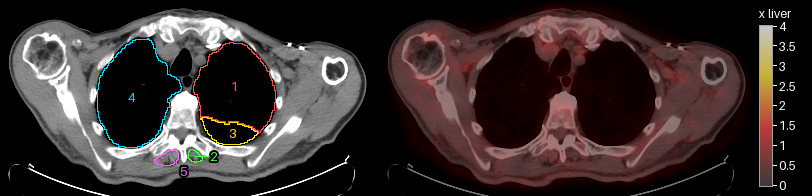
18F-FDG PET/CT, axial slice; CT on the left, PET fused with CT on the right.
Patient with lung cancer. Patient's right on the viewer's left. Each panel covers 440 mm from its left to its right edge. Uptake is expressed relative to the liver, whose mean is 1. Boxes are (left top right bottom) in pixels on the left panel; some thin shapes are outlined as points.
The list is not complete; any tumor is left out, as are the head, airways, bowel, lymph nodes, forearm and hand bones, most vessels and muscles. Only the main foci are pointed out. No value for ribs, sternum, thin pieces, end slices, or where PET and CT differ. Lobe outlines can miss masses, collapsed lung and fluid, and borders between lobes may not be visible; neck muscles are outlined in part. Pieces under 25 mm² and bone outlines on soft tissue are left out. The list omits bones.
Thoracic level.
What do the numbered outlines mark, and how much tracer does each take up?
1: left upper lobe, mean uptake 0.2 times the liver's
2: left deep back muscles
3: left lower lobe, mean uptake 0.2 times the liver's
4: right upper lobe, mean uptake 0.2 times the liver's
5: right deep back muscles, mean uptake 0.4 times the liver's